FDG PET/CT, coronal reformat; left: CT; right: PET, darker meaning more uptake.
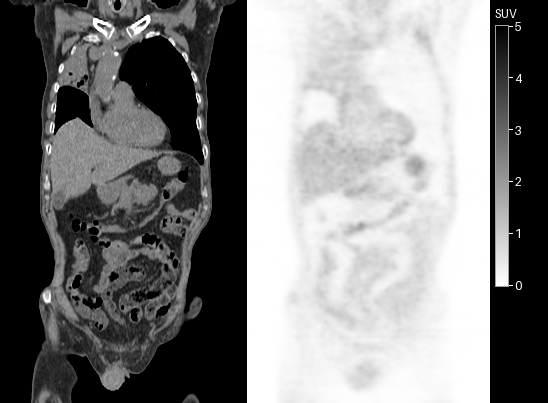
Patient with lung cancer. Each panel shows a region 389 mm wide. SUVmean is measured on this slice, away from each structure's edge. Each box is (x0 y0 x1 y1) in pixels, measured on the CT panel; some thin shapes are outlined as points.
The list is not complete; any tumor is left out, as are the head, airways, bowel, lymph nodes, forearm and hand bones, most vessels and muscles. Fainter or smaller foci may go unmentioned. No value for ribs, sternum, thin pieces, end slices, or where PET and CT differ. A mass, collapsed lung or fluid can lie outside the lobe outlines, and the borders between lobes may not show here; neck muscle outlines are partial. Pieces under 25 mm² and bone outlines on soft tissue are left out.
The plane lies in the front part of the trunk.
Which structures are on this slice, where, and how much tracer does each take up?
| Structure | Location | Uptake |
|---|---|---|
| gallbladder | (51 191 65 209) | SUVmean 0.8, below the liver |
| liver | (50 118 157 200) | SUVmean 1.1 |
| left lower lobe | (181 148 202 162) | - |
| right lower lobe | (55 124 61 130) | - |
| right middle lobe | (56 99 91 125) | SUVmean 0.1, well below the liver |
| left upper lobe | (120 37 199 149) | SUVmean 0.2, well below the liver |
| pancreas | (112 186 157 211) | SUVmean 0.8, below the liver |
| stomach | (97 176 126 200) and (158 156 180 175) | SUVmean 1.4, above the liver |
| left thyroid lobe | (120 11 124 14) | - |
| myocardium | outline 133,107 147,107 163,118 167,132 163,140 157,145 142,145 129,134 125,125 125,112 | SUVmean 0.8, below the liver |
| right atrium | (90 101 102 128) | SUVmean 1.0, similar to the liver |
| left ventricle | (134 112 161 141) | SUVmean 0.8, below the liver |
| right ventricle | (100 96 138 143) | SUVmean 0.7, below the liver |
| aorta | (95 51 120 104) | SUVmean 0.8, below the liver |
| pulmonary artery | (113 81 133 98) | SUVmean 0.8, below the liver |
| right ilium | (43 292 49 303) | - |
| left clavicle | (126 15 149 36) | SUVmean 0.6 |
| right clavicle | (93 19 113 38) | SUVmean 0.5 |
| right ribs | (84 36 96 40) and (71 47 75 53) and (59 64 62 72) and (54 82 58 91) and (51 103 55 111) and (49 122 53 132) and (45 142 50 153) and (45 174 48 185) | - |
| left ribs | (146 32 158 36) and (169 37 174 46) and (182 52 186 61) and (191 71 196 81) and (196 94 199 102) and (196 118 199 128) and (203 144 206 156) | - |